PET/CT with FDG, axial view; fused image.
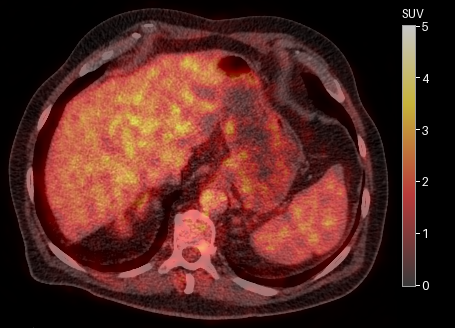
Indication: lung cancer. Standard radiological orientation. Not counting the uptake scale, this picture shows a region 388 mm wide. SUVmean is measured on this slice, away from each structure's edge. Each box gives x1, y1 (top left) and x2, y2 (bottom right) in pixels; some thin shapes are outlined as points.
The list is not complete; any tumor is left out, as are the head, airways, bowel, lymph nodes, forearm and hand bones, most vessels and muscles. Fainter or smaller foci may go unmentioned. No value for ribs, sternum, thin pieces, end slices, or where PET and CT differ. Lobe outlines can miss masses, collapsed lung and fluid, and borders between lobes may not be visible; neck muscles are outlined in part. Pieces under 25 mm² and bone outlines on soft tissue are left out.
Level of the lung bases and upper abdomen.
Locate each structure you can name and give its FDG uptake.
On this slice:
Right kidney: x1=119 y1=226 x2=126 y2=231
Liver: x1=46 y1=49 x2=231 y2=237; SUVmean 2.2
Left lower lobe: outline 358,210 359,219 357,220 354,231 349,237 348,242 343,246 342,250 323,268 316,273 313,273 302,282 285,286 253,282 252,280 241,277 233,268 237,267 252,277 263,278 264,280 279,280 280,278 288,278 293,275 309,271 313,267 319,266 321,263 340,251 341,247 352,233 355,221 357,220 and x1=341 y1=121 x2=356 y2=140
Right lower lobe: outline 64,92 71,92 72,96 58,115 48,140 45,162 40,169 43,186 40,197 52,233 68,253 53,243 39,219 33,182 33,160 39,134 and outline 164,221 165,237 159,248 142,265 123,271 103,271 86,263 89,261 108,266 135,260 153,245 and x1=164 y1=195 x2=175 y2=213
Right middle lobe: outline 101,67 100,74 88,85 74,94 71,91 66,91 79,78 85,77 87,73 94,72
Left upper lobe: outline 303,73 319,80 326,93 345,110 349,120 340,120 315,103
Spleen: x1=252 y1=164 x2=346 y2=262; SUVmean 1.9, similar to the liver
Stomach: x1=216 y1=53 x2=303 y2=211; SUVmean 1.4, below the liver
Aorta: x1=200 y1=189 x2=226 y2=214; SUVmean 2.2, similar to the liver
Inferior vena cava: x1=144 y1=160 x2=177 y2=185; SUVmean 2.0, similar to the liver
Left deep back muscles: x1=195 y1=274 x2=251 y2=303; SUVmean 0.9
Right deep back muscles: x1=126 y1=271 x2=183 y2=291; SUVmean 1.1
Vertebrae (parts of two levels): x1=158 y1=211 x2=219 y2=279 and x1=186 y1=274 x2=192 y2=293; SUVmean 1.8
Right ribs: x1=79 y1=69 x2=85 y2=76 and x1=38 y1=106 x2=49 y2=129 and x1=27 y1=169 x2=32 y2=202 and x1=50 y1=244 x2=85 y2=271 and x1=121 y1=263 x2=151 y2=276
Left ribs: x1=333 y1=91 x2=343 y2=102 and x1=358 y1=137 x2=365 y2=156 and x1=361 y1=190 x2=368 y2=217 and x1=312 y1=247 x2=348 y2=280 and x1=233 y1=277 x2=275 y2=294